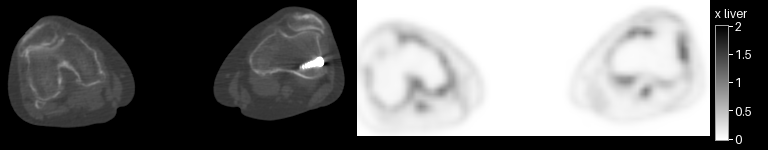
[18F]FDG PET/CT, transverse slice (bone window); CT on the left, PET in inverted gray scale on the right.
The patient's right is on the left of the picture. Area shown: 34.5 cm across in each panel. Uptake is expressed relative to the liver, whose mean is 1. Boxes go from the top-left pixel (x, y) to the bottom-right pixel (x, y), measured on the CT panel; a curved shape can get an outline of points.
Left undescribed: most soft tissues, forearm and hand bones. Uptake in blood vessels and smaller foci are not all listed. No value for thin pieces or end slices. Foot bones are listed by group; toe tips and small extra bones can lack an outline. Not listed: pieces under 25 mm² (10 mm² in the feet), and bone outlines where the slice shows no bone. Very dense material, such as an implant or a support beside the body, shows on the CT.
Knee region.
| Structure | Location | Uptake |
|---|---|---|
| left femur | (249, 29) to (324, 81) | mean uptake 0.1 times the liver's |
| right femur | (20, 34) to (105, 106) | mean uptake 0.2 times the liver's away from the focus |
| left patella | (288, 13) to (324, 33) | mean uptake 0.2 times the liver's |
| right patella | (20, 23) to (57, 51) | mean uptake 0.4 times the liver's |
There is a focus of increased uptake in the left knee region, next to the left femur (peak uptake 1.1 times the liver's mean), at (323, 40) to (330, 59). There is a focus of increased uptake in the right femur (peak uptake 1.0 times the liver's mean), at (55, 80) to (64, 88). A focus of increased uptake lies in the right knee region, next to the right femur, at (81, 84) to (93, 94); peak uptake 1.0 times the liver's mean. A blood vessel, other physiologic uptake, inflammation or a lesion can look like this.